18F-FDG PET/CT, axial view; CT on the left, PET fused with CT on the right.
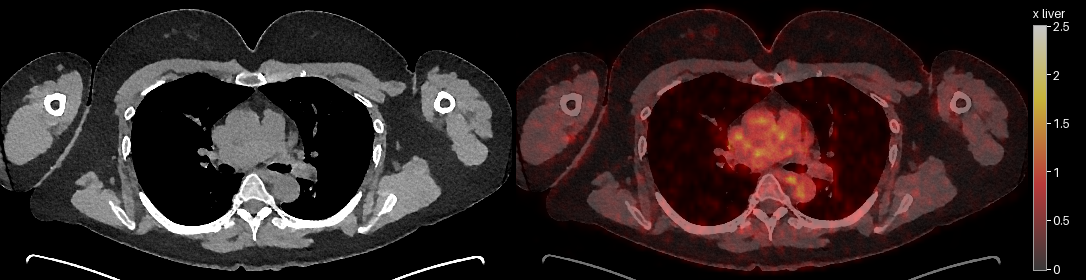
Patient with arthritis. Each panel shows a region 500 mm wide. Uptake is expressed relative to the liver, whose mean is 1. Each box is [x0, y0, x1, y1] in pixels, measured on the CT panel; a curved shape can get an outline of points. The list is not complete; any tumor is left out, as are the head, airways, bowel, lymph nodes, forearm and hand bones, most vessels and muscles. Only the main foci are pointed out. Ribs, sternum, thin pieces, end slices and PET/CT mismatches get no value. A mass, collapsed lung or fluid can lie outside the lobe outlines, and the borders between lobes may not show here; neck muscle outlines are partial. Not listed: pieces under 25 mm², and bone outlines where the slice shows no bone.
Thoracic level.
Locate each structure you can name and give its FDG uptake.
On this slice:
- Left lower lobe: [282, 174, 361, 219]; mean uptake 0.3 times the liver's
- Right lower lobe: [144, 173, 241, 226]; mean uptake 0.2 times the liver's
- Left upper lobe: [259, 76, 374, 179]; mean uptake 0.2 times the liver's
- Right upper lobe: [130, 73, 252, 190]; mean uptake 0.2 times the liver's
- Aorta: [226, 110, 258, 140] and [275, 176, 300, 203]; mean uptake 1.0 times the liver's
- Pulmonary artery: [217, 109, 285, 165]; mean uptake 1.0 times the liver's
- Left deep back muscles: [258, 223, 296, 244]; mean uptake 0.3 times the liver's
- Right deep back muscles: [217, 222, 250, 244]; mean uptake 0.5 times the liver's
- Left humerus: [434, 91, 455, 113]; mean uptake 0.3 times the liver's
- Right humerus: [43, 91, 65, 115]; mean uptake 0.2 times the liver's
- Left scapula: [359, 194, 397, 232]
- Right scapula: [110, 202, 134, 229]
- Sternum: [235, 73, 267, 86]
- Vertebrae (parts of two levels): [237, 174, 270, 202] and [258, 206, 270, 216] and [238, 209, 250, 216] and [240, 214, 247, 219] and [271, 217, 287, 228] and [249, 220, 259, 241] and [223, 220, 234, 228]; mean uptake 0.6 times the liver's
- Right ribs: [141, 80, 165, 94] and [124, 106, 134, 118] and [123, 135, 130, 156] and outline 140,189 161,216 181,226 200,226 219,219 233,207 235,198 238,205 216,231 177,233 152,216 138,195
- Left ribs: [354, 92, 370, 105] and [374, 119, 382, 131] and [374, 145, 380, 164] and outline 360,191 359,201 344,218 334,224 317,227 290,226 269,204 272,199 275,206 286,214 320,225 336,216